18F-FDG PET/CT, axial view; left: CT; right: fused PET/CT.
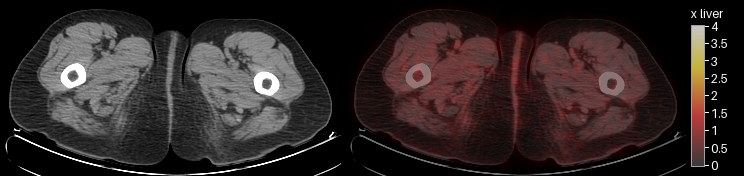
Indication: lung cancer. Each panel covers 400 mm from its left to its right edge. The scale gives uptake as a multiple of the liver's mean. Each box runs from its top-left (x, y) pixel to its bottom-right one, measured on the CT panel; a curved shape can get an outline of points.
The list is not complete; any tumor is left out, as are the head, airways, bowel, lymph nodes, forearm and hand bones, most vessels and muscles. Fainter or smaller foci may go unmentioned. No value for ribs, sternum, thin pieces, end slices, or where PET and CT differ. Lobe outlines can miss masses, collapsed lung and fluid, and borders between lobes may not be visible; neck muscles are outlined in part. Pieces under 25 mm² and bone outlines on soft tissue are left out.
Level of the upper thighs, below the pelvic bones.
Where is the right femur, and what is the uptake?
At (61, 63) to (85, 87); mean uptake 0.5 times the liver's.
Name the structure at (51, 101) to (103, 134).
Right gluteus maximus, mean uptake 0.4 times the liver's.
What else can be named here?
Left gluteus maximus: (236, 107) to (285, 140); mean uptake 0.3 times the liver's
Left femur: (254, 71) to (278, 95); mean uptake 0.3 times the liver's